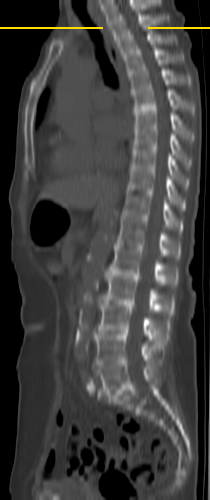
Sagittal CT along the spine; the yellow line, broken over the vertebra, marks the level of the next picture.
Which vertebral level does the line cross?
The line runs through the body of T2.
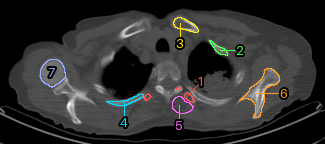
Transverse CT slice, bone window.
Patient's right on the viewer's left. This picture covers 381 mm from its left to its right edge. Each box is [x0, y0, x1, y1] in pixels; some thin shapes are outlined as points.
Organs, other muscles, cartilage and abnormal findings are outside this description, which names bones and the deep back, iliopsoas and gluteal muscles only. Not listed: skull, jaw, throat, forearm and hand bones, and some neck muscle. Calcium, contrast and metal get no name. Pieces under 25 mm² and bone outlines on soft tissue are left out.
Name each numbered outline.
1: T3
2: left rib 1
3: left clavicle
4: right rib 3
5: left paraspinal muscles
6: left scapula
7: right humerus
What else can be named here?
T2: [157, 63, 179, 81] and [155, 86, 181, 101]
Left rib 2: [235, 71, 243, 84]
Left rib 3: outline 187,85 204,97 213,100 229,99 222,104 212,105 196,99 186,87
Right rib 1: [101, 52, 112, 65]
Right rib 2: [94, 84, 105, 92] and [150, 69, 155, 78]
Right clavicle: [118, 20, 148, 39]
Right scapula: outline 65,78 71,85 85,88 86,96 92,102 77,102 75,113 80,123 75,123 66,110 68,97 55,94 52,90
Right paraspinal muscles: [141, 95, 164, 112]